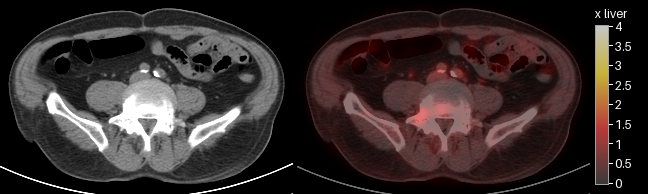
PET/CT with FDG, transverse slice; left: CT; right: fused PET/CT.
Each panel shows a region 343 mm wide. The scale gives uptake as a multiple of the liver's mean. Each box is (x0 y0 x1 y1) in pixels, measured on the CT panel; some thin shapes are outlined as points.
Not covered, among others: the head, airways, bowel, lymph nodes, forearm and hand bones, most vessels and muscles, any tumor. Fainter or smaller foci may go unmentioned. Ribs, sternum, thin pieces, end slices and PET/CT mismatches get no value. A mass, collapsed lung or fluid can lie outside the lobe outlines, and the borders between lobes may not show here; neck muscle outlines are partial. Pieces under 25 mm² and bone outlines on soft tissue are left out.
Lower abdomen, at the iliac crests.
Outlined structures:
- Left common iliac artery: (153 68 165 77)
- Right common iliac artery: (139 63 149 72)
- Left common iliac vein: (141 75 149 79)
- Right common iliac vein: (130 73 140 83)
- Left deep back muscles: (153 137 188 169); mean uptake 0.4 times the liver's
- Right deep back muscles: (108 133 141 168); mean uptake 0.4 times the liver's
- Left gluteus medius: (206 141 214 145)
- Right gluteus medius: (55 117 93 149); mean uptake 0.3 times the liver's
- Left psoas: (176 85 203 113); mean uptake 0.3 times the liver's
- Right psoas: (87 81 123 110); mean uptake 0.3 times the liver's
- Right iliacus: (70 106 92 118)
- Left ilium: outline 237,107 240,109 239,113 223,131 214,132 193,146 190,144 189,137 198,126 223,117; mean uptake 0.4 times the liver's
- Right ilium: outline 51,92 74,115 100,126 107,142 105,148 101,151 77,125 60,114 49,111 47,100; mean uptake 0.5 times the liver's
- Vertebra: outline 133,96 165,100 172,109 173,116 184,125 176,125 170,132 161,127 153,132 157,119 138,117 136,121 149,138 149,149 144,149 145,141 136,128 129,132 125,127 109,121 123,112 124,104; mean uptake 0.7 times the liver's